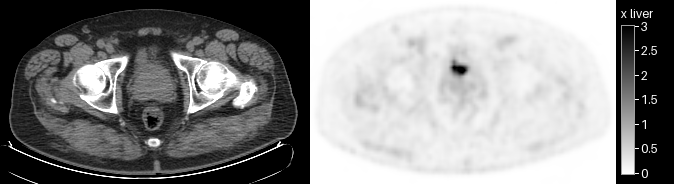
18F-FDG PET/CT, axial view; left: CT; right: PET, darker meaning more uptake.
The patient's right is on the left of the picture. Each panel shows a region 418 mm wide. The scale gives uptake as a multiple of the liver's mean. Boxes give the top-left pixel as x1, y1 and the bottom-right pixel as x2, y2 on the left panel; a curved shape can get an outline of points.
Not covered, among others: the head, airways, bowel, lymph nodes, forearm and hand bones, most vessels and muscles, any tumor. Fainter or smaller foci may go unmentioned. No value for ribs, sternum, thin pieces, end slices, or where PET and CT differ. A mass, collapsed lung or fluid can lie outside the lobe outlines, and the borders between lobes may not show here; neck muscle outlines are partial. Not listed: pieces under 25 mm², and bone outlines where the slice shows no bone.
Pelvic level.
Urinary bladder, x1=134 y1=49 x2=168 y2=78, peak above 3 times the liver's mean, the top of the scale. Left femoral artery: x1=193 y1=37 x2=202 y2=44. Right femoral artery at x1=97 y1=40 x2=104 y2=47. Left external iliac or femoral vein: x1=186 y1=41 x2=194 y2=51. Right external iliac or femoral vein: x1=105 y1=44 x2=113 y2=53. Left gluteus maximus, x1=168 y1=104 x2=269 y2=156, mean uptake 0.2 times the liver's. Right gluteus maximus, x1=42 y1=114 x2=138 y2=158, mean uptake 0.2 times the liver's. Right gluteus medius, x1=37 y1=81 x2=61 y2=112, mean uptake 0.5 times the liver's. Right gluteus minimus: x1=56 y1=87 x2=83 y2=106. The left iliopsoas is at x1=203 y1=41 x2=227 y2=59, mean uptake 0.2 times the liver's. Right iliopsoas, x1=70 y1=44 x2=94 y2=58, mean uptake 0.2 times the liver's. Left hip bone around the acetabulum, outline 173,53 205,61 194,75 193,81 198,88 220,93 221,96 196,111 188,112 189,82 186,73 176,64, mean uptake 0.3 times the liver's. The right hip bone around the acetabulum is at x1=82 y1=56 x2=127 y2=112, mean uptake 0.3 times the liver's. Coccyx or lowest sacrum at x1=147 y1=139 x2=160 y2=146. The left femur is at x1=197 y1=62 x2=255 y2=106, mean uptake 0.2 times the liver's. Right femur, x1=73 y1=64 x2=105 y2=95, mean uptake 0.2 times the liver's.
On PET there is increased uptake at x1=142 y1=65 x2=156 y2=74, in or next to the urinary bladder (peak above 3 times the liver's mean, the top of the scale).